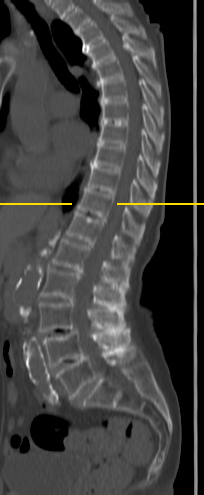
The yellow line on this side view shows where the following axial slice lies.
The slice is at T11.
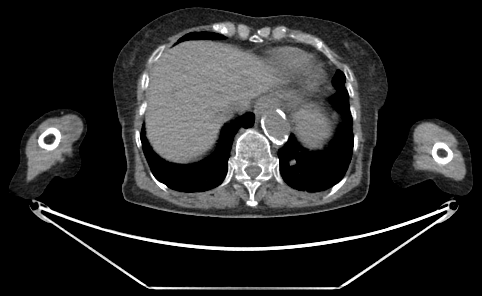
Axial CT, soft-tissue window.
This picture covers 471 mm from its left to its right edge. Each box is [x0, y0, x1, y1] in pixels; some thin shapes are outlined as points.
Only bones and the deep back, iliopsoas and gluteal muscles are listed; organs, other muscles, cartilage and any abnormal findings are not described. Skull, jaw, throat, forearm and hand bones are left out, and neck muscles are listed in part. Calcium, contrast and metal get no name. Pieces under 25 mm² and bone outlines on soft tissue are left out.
Part of T10 at [243, 181, 259, 205]. T11: [234, 131, 273, 179]. Left rib 5: [318, 43, 332, 59]. Left rib 6 at [345, 68, 351, 80]. Left rib 7: [347, 85, 353, 97]. Left rib 8 at [351, 108, 355, 118]. Left rib 9 at [353, 137, 357, 150]. Left rib 10 at [328, 180, 344, 195]. Left rib 11 at [273, 160, 279, 179]. The right rib 6 is at [149, 47, 162, 62]. Right rib 7: [142, 75, 147, 89]. Right rib 8 at [140, 104, 145, 114]. The right rib 9 is at [136, 132, 141, 147]. Right rib 10: [151, 176, 166, 190]. Right rib 11: [225, 162, 233, 182]. The sternum is at [252, 37, 259, 40]. Left humerus: [432, 142, 451, 163]. Right humerus: [39, 128, 60, 149]. Left paraspinal muscles: [257, 187, 305, 205]. Right paraspinal muscles: [202, 187, 246, 205].